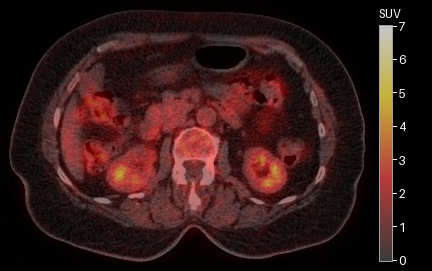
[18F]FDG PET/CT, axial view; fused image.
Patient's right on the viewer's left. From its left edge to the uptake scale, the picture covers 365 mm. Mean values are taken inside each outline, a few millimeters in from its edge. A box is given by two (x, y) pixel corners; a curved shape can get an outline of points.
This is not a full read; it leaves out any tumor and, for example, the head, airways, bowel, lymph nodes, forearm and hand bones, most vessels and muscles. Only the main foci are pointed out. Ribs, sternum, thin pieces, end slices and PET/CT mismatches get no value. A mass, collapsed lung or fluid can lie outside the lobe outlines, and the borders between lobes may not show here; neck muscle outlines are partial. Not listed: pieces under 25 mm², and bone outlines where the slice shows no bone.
Abdominal level.
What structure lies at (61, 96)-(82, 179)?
Liver, SUVmean about 1.6.
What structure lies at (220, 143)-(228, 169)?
Left psoas.
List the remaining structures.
Stomach: (192, 47)-(248, 72) and (155, 67)-(180, 82); SUVmean about 0.1
Aorta: (197, 107)-(216, 126); SUVmean about 1.7
Left kidney: (243, 147)-(287, 192); SUVmean about 2.8
Right kidney: (106, 147)-(154, 192); SUVmean about 2.7
Left ribs: (311, 91)-(316, 104) and (318, 123)-(324, 135) and (315, 167)-(324, 182) and (280, 196)-(294, 203) and (252, 199)-(263, 203)
Pancreas: (148, 93)-(185, 121); SUVmean about 1.8
Right deep back muscles: (124, 185)-(187, 226); SUVmean about 0.9
Left deep back muscles: (201, 183)-(260, 226); SUVmean about 0.8
Right psoas: (160, 140)-(170, 167)
Gallbladder: (78, 68)-(102, 96); SUVmean about 1.1
Vertebrae (parts of two levels): (172, 127)-(216, 181) and (178, 176)-(185, 182) and (201, 176)-(208, 184) and (189, 188)-(194, 204) and (194, 197)-(199, 206); SUVmean about 2.4
Inferior vena cava: (163, 116)-(185, 132)
Right ribs: (67, 74)-(77, 89) and (54, 108)-(59, 124) and (57, 167)-(71, 184) and (128, 193)-(143, 196) and (94, 197)-(108, 203)
Increased uptake in or close to the left kidney lies at (273, 166)-(276, 173); peak SUV 4.5 in this picture. Increased uptake in or close to the right kidney lies at (116, 169)-(122, 177); peak SUV 4.6 in this picture.